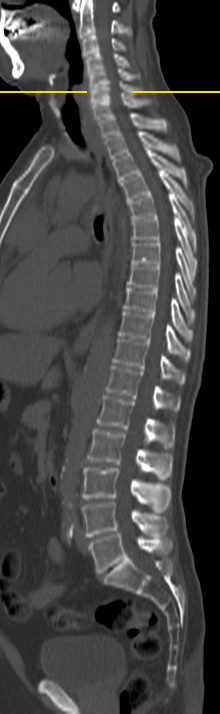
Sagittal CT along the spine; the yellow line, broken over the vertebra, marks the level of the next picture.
Level: C6.
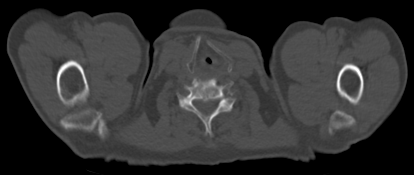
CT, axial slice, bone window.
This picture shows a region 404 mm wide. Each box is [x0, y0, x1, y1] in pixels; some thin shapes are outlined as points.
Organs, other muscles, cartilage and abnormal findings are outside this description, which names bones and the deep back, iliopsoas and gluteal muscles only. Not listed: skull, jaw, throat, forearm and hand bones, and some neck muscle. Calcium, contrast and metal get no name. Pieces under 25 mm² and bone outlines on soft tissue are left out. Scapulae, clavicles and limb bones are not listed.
Structures:
C6 vertebra: outline 194,79 215,79 217,86 233,83 228,89 233,94 223,88 221,97 191,99 193,106 203,115 210,115 219,106 231,107 211,118 211,135 206,134 205,124 195,112 180,106 177,97 177,93 185,98 191,92 185,86 190,87
Part of C7: [219, 96, 235, 106]
Left deep back muscles (part): [214, 115, 242, 139]
Right deep back muscles (part): [173, 115, 201, 139]